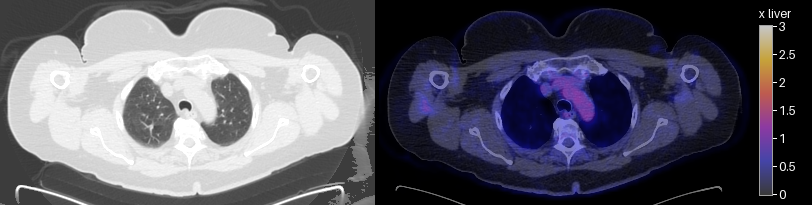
[18F]FDG PET/CT, transverse slice (lung window); left: CT; right: fused PET/CT.
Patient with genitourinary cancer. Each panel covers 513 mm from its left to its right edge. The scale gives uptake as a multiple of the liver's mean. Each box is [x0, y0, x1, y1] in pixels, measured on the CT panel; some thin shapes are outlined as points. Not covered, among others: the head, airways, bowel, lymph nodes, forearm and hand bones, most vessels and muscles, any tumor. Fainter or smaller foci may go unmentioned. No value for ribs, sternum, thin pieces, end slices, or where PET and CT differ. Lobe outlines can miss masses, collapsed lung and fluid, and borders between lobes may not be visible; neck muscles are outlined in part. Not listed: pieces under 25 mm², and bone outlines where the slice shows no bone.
Chest.
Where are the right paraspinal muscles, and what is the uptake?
At [162, 150, 186, 166]; about 0.4 x liver.
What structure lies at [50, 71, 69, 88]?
Right humerus, about 0.3 x liver.
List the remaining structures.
Right ribs: [149, 64, 159, 80] and [121, 81, 131, 99] and [117, 112, 123, 129]
Aorta: [199, 101, 210, 112]
Left clavicle: [201, 69, 206, 77]
Left ribs: [218, 65, 228, 74] and [240, 75, 250, 89] and [252, 104, 257, 127]
Right scapula: outline 95,127 99,129 104,144 110,150 131,160 132,163 128,163 123,158 114,155 105,148 100,138 92,134 90,131 90,129
Left humerus: [302, 64, 319, 82]; about 0.3 x liver
Sternum: [166, 55, 209, 71]
Upper lobe of the right lung: [124, 78, 176, 147]; about 0.3 x liver
Left paraspinal muscles: [194, 150, 215, 163]; about 0.4 x liver
Upper lobe of the left lung: [200, 74, 251, 145]; about 0.3 x liver
Vertebrae (parts of two levels): [180, 120, 198, 126] and outline 187,127 196,129 199,143 206,146 197,149 189,162 184,152 175,146 181,143 179,142 181,129; about 0.6 x liver
Left scapula: outline 281,118 287,119 288,122 277,129 272,140 245,155 245,152 265,143 273,136